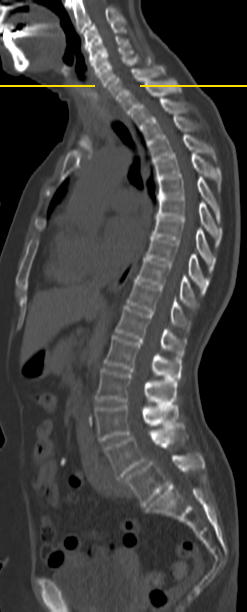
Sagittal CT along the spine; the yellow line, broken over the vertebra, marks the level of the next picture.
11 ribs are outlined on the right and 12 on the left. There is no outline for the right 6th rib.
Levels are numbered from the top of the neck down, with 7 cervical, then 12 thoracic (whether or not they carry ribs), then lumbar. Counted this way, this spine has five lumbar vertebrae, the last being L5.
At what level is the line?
The slice is at C7.
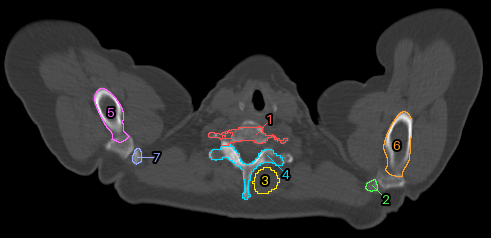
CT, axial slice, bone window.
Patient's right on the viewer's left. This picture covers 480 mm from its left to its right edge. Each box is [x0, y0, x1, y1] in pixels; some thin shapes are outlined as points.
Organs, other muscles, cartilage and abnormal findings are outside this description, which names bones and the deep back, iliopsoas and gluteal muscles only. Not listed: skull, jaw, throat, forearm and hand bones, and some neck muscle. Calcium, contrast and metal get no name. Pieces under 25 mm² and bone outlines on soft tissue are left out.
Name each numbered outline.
1: C7 vertebra
2: left clavicle
3: left deep back muscles
4: T1 vertebra
5: right humerus
6: left humerus
7: right clavicle
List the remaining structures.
Part of C6: [243, 121, 256, 125]
Left 1st rib: [282, 153, 291, 161]
Left scapula: [376, 169, 405, 189]
Right scapula: [105, 137, 134, 158]
Right deep back muscles: [214, 161, 240, 189]